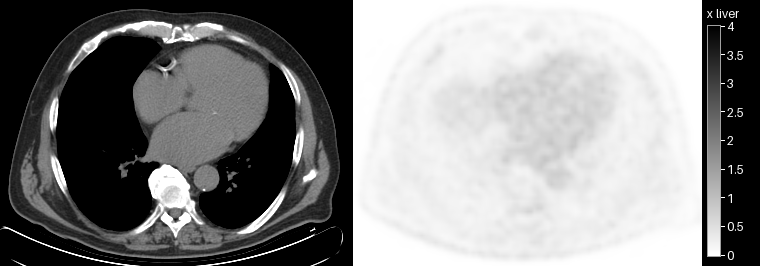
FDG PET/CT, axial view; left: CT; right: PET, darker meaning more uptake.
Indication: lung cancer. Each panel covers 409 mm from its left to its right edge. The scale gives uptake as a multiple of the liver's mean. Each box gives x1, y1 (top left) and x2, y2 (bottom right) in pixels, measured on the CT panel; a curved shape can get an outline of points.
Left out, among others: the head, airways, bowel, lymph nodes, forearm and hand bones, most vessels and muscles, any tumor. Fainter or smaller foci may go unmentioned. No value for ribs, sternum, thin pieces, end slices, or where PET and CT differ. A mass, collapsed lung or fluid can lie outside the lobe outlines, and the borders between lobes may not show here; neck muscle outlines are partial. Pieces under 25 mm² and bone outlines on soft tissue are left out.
The slice passes through the chest.
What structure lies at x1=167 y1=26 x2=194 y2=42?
Sternum.
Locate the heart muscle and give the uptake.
Outline 243,63 253,65 262,72 267,82 268,101 259,125 245,137 232,140 230,136 244,126 256,111 259,101 258,82 250,73 243,72 221,90 206,91 199,88 226,69; about 0.5 x liver.
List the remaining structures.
Aorta: x1=193 y1=165 x2=219 y2=191; about 0.7 x liver
Middle lobe of the right lung: x1=58 y1=37 x2=157 y2=139; about 0.3 x liver
Lower lobe of the right lung: x1=58 y1=131 x2=157 y2=229; about 0.2 x liver
Left ventricle: x1=195 y1=73 x2=258 y2=135; about 0.7 x liver
Right atrium: x1=133 y1=69 x2=184 y2=122; about 0.6 x liver
Right ventricle: x1=173 y1=45 x2=243 y2=90; about 0.6 x liver
Left ribs: x1=284 y1=68 x2=300 y2=103 and x1=293 y1=133 x2=302 y2=165 and outline 282,192 283,197 278,206 262,224 250,232 238,233 262,215 and x1=190 y1=206 x2=201 y2=222
Vertebrae (parts of two levels): x1=161 y1=172 x2=190 y2=207 and x1=162 y1=213 x2=171 y2=219 and x1=180 y1=213 x2=189 y2=219 and x1=162 y1=218 x2=189 y2=235
Left scapula: x1=304 y1=171 x2=315 y2=180
Upper lobe of the left lung: x1=256 y1=65 x2=294 y2=133; about 0.2 x liver
Left atrium: x1=153 y1=111 x2=229 y2=163; about 0.7 x liver
Right ribs: x1=68 y1=50 x2=88 y2=70 and x1=50 y1=99 x2=57 y2=131 and x1=52 y1=159 x2=65 y2=192 and x1=134 y1=206 x2=160 y2=232
Right paraspinal muscles: x1=138 y1=226 x2=171 y2=243; about 0.3 x liver
Lower lobe of the left lung: x1=200 y1=120 x2=294 y2=228; about 0.2 x liver
Left paraspinal muscles: x1=180 y1=225 x2=216 y2=244; about 0.3 x liver